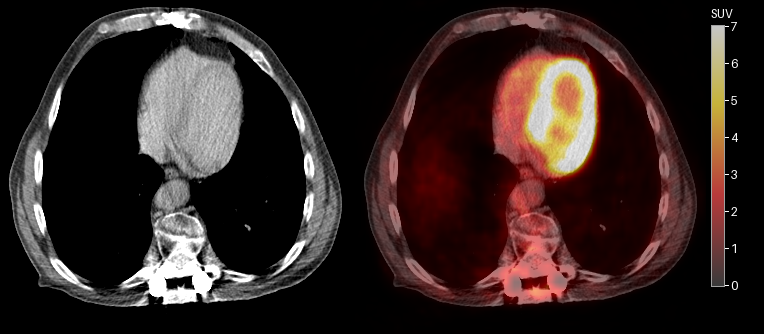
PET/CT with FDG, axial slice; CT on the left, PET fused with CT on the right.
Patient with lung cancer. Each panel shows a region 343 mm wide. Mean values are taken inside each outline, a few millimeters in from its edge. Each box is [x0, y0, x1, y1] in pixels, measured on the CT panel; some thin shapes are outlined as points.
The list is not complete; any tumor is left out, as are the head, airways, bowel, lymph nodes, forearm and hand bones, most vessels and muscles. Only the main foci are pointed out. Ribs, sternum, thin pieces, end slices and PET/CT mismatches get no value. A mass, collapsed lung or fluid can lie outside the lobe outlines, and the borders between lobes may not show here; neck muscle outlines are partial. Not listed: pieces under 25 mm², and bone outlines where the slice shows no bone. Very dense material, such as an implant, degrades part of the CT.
Thoracic level.
On this slice:
- Left lower lobe: [191, 145, 304, 271]; SUVmean 0.5
- Right lower lobe: [42, 138, 163, 282]; SUVmean 0.8
- Right middle lobe: [50, 26, 181, 148]; SUVmean 0.4
- Left upper lobe: [230, 45, 298, 162]; SUVmean 0.5
- Myocardium: outline 211,60 224,60 234,66 244,91 243,125 237,147 224,161 214,165 208,164 205,158 227,141 235,119 235,82 226,68 211,68 201,80 184,126 184,144 176,125 179,106 191,78; above SUV 7, the top of the scale
- Left atrium: [184, 145, 203, 161]
- Right atrium: [134, 103, 177, 159]; SUVmean 2.3
- Left ventricle: [185, 68, 235, 159]; SUVmean 4.8
- Right ventricle: [144, 48, 212, 122]; SUVmean 3.3
- Aorta: [156, 180, 187, 208]; SUVmean 1.9
- Left deep back muscles: [222, 286, 232, 290]
- Right deep back muscles: [130, 291, 152, 305]
- Sternum: [155, 13, 184, 27]
- Vertebrae (parts of two levels): [162, 212, 201, 231] and [158, 231, 203, 256] and [165, 260, 198, 276]; SUVmean 2.1
- Right ribs: [48, 88, 60, 128] and [34, 151, 41, 182] and [34, 205, 46, 233] and [51, 260, 90, 288] and [124, 264, 149, 285]
- Left ribs: [255, 52, 272, 76] and [291, 103, 303, 131] and [304, 154, 312, 177] and [304, 195, 312, 221] and [273, 242, 303, 274] and [212, 265, 221, 276] and [227, 271, 252, 281]